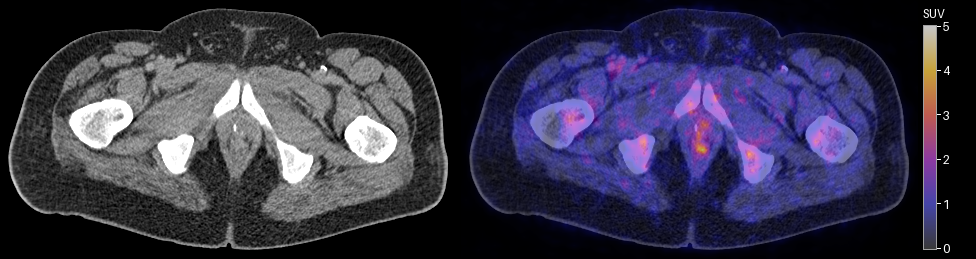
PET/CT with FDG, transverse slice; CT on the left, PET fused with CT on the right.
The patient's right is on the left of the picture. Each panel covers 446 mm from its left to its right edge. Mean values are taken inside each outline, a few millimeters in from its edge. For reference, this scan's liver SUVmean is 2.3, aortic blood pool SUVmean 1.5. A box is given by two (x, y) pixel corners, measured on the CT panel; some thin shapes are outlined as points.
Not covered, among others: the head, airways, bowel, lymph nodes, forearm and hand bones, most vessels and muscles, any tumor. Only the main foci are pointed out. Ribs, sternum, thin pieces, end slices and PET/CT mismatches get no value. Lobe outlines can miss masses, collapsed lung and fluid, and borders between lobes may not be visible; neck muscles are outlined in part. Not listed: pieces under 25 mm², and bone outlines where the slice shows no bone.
Pelvic level.
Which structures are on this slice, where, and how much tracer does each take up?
The left gluteus maximus is at (267, 165)-(405, 219), SUVmean 0.7. The right gluteus maximus is at outline (69, 143) (94, 155) (132, 161) (190, 181) (203, 192) (206, 203) (201, 209) (188, 209) (159, 196) (91, 175) (63, 158) (61, 148), SUVmean 0.8. The left iliopsoas is at (338, 89)-(361, 117), SUVmean 0.9. The right iliopsoas is at (118, 70)-(145, 100), SUVmean 1.0. Left ischium and pubic bone outline (247, 82) (269, 122) (271, 133) (284, 144) (313, 157) (308, 172) (296, 183) (289, 183) (284, 178) (283, 164) (274, 140) (244, 109) (241, 97): SUVmean 1.7. Right ischium, (158, 134)-(193, 173), SUVmean 1.6. The right pubic bone is at (212, 80)-(239, 118), SUVmean 1.8. The left femur is at (345, 116)-(396, 162), SUVmean 1.3. Right femur (70, 99)-(132, 147): SUVmean 1.1.